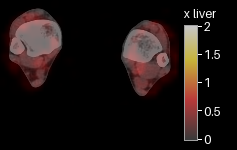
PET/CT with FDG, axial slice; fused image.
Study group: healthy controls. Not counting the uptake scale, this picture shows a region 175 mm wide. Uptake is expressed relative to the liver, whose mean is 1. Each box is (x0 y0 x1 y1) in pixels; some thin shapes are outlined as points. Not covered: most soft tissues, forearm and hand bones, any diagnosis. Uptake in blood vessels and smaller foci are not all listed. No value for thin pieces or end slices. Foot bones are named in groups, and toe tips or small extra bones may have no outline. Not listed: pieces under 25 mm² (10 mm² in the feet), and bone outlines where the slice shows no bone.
Ankle or foot level.
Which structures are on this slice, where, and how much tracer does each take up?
Left fibula: (156 52 168 66). Right fibula at (10 36 24 54). Left tibia, (123 29 161 63), mean uptake 0.1 times the liver's. The right tibia is at (15 20 60 56), mean uptake 0.1 times the liver's.